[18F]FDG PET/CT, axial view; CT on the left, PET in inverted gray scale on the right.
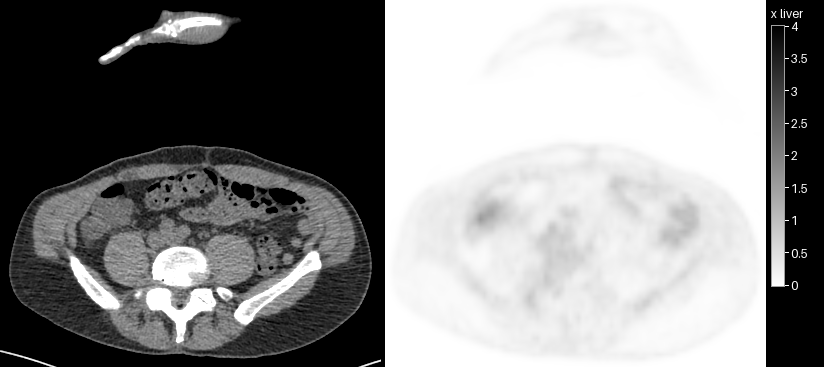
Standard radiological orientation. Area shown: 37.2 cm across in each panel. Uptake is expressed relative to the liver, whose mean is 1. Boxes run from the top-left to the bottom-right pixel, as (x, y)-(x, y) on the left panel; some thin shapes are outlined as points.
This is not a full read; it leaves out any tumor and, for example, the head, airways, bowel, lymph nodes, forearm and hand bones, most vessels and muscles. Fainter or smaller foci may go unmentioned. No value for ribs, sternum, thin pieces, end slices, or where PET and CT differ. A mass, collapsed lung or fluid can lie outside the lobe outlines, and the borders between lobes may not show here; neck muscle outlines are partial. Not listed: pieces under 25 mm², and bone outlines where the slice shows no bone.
Lower abdomen, at the iliac crests.
The left common iliac artery is at (178, 224)-(189, 237). Right common iliac artery: (160, 218)-(174, 232). Left common iliac vein at (166, 230)-(183, 243). Right common iliac vein (147, 232)-(165, 248): mean uptake 0.7 times the liver's. The left deep back muscles are at (189, 309)-(235, 348), mean uptake 0.2 times the liver's. The right deep back muscles are at (113, 304)-(174, 346), mean uptake 0.3 times the liver's. Left gluteus medius, outline (306, 277) (314, 278) (308, 294) (280, 313) (261, 316) (269, 304), mean uptake 0.2 times the liver's. Left psoas, (207, 235)-(252, 282), mean uptake 0.2 times the liver's. The left iliacus is at (249, 275)-(279, 293). Right psoas (104, 232)-(148, 283): mean uptake 0.3 times the liver's. Right iliacus at (87, 267)-(103, 283). The left ilium is at outline (313, 250) (319, 255) (319, 268) (307, 272) (279, 296) (261, 306) (248, 323) (236, 319) (235, 312) (241, 303) (288, 277), mean uptake 0.5 times the liver's. Right ilium outline (70, 257) (82, 264) (89, 276) (117, 301) (115, 308) (104, 308) (92, 299) (75, 276): mean uptake 0.5 times the liver's. The vertebrae (parts of two levels) are at (152, 246)-(206, 285) and (218, 287)-(231, 299) and (192, 288)-(214, 306) and (147, 290)-(168, 303) and outline (165, 296) (175, 310) (183, 310) (192, 297) (209, 306) (185, 321) (180, 341) (176, 340) (176, 322) (162, 309) (150, 307), mean uptake 0.6 times the liver's.